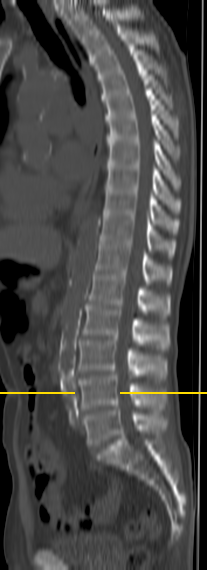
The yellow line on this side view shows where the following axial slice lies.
Level: L4.
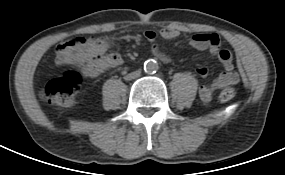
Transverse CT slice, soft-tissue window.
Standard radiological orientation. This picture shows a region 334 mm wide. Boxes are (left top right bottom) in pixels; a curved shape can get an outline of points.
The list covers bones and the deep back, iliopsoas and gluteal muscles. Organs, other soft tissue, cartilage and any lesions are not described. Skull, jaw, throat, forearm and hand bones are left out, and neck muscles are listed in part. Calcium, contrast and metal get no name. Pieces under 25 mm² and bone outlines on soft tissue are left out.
L4 at outline 144,77 155,77 162,81 166,90 167,106 180,117 152,123 149,129 149,149 148,132 142,122 112,120 127,110 133,84. The left iliac bone is at (225 106 234 112). Left paraspinal muscles at (154 123 203 156). Right paraspinal muscles: (91 124 145 156). Left psoas muscle: (171 74 194 108). The right psoas muscle is at (103 79 126 109).